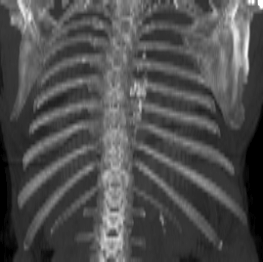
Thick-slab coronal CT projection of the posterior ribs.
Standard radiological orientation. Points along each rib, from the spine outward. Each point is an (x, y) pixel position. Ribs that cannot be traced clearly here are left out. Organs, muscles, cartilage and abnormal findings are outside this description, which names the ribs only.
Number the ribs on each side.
Right 4th rib: (97, 24) (76, 24)
Right 5th rib: (94, 41) (73, 41)
Right 6th rib: (90, 59) (68, 62) (45, 76)
Right 7th rib: (86, 80) (65, 86) (43, 97)
Right 8th rib: (85, 103) (64, 111) (44, 118)
Right 9th rib: (86, 124) (65, 134) (45, 144)
Right 10th rib: (86, 148) (66, 160) (44, 174)
Right 11th rib: (86, 168) (65, 188) (42, 214)
Right 12th rib: (85, 197) (63, 217)
Left 2nd rib: (199, 12)
Left 3rd rib: (157, 9)
Left 4th rib: (155, 27) (176, 28)
Left 5th rib: (152, 44) (171, 49) (190, 56)
Left 6th rib: (147, 64) (167, 68) (186, 74)
Left 7th rib: (144, 84) (164, 91) (185, 97)
Left 8th rib: (143, 104) (164, 111) (185, 118)
Left 9th rib: (144, 126) (165, 135) (186, 143)
Left 10th rib: (145, 147) (165, 160) (186, 172)
Left 11th rib: (145, 168) (165, 187) (184, 205)
Left 12th rib: (144, 195) (164, 209) (181, 229)